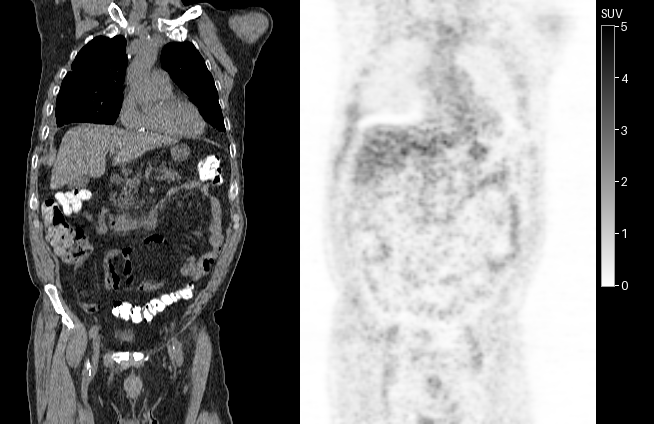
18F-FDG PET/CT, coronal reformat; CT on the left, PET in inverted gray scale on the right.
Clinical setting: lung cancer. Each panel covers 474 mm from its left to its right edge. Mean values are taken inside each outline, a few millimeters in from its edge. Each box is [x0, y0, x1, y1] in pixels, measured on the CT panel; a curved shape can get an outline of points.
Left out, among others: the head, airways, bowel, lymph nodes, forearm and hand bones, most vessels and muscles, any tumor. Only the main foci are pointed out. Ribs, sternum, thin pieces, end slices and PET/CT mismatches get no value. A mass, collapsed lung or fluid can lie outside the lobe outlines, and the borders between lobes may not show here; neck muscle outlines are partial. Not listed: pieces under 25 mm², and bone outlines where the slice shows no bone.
The plane lies in the middle of the trunk.
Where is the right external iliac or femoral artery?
At [90, 325, 98, 335].
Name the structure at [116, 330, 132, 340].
Urinary bladder, peak SUV 1.2 in this picture.
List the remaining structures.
Portal and splenic vein: [125, 176, 138, 183] and [109, 150, 114, 155] and [155, 176, 161, 179]
Right external iliac or femoral vein: [92, 334, 100, 367]
Right upper lobe: [63, 36, 126, 93]; SUVmean 0.4, well below the liver
Left external iliac or femoral artery: [170, 334, 181, 365]; SUVmean 1.2, below the liver
Right middle lobe: [55, 81, 122, 123]; SUVmean 0.4, well below the liver
Right ventricle: [140, 114, 163, 132]; SUVmean 0.9, below the liver
Right gluteus minimus: [49, 308, 55, 324]
Left upper lobe: [162, 43, 225, 132]; SUVmean 0.3, well below the liver
Right ilium: outline 46,283 54,285 59,303 69,317 72,327 68,327 62,322 62,315 57,312 45,292; SUVmean 0.9
Right pubic bone near the pubic tubercle: [111, 351, 128, 363]; SUVmean 1.0
Stomach: [170, 143, 189, 160]; SUVmean 2.1, similar to the liver
Aorta: [127, 39, 157, 106]; SUVmean 1.2, below the liver
Left clavicle: outline 195,6 200,8 200,12 195,18 185,20 181,25 175,25 169,31 161,31 159,29 159,19 175,21 187,9; SUVmean 0.9
Left ribs: [175, 28, 185, 38] and [193, 41, 197, 48] and [205, 60, 210, 68] and [214, 81, 219, 89] and [218, 99, 223, 108] and [224, 118, 228, 128] and [229, 143, 234, 155] and [231, 182, 237, 194]
Right lower lobe: [57, 120, 72, 127]
Left pubic bone near the pubic tubercle: [132, 353, 148, 359]
Right ribs: [104, 24, 117, 37] and [85, 36, 91, 42] and [70, 51, 75, 59] and [59, 69, 65, 78] and [53, 86, 58, 95] and [46, 105, 51, 115] and [42, 126, 47, 136] and [32, 154, 36, 166] and [29, 193, 35, 203]
Liver: [49, 124, 174, 188]; SUVmean 1.9
Gallbladder: [68, 174, 89, 187]; SUVmean 1.2, below the liver
Pancreas: [117, 178, 136, 209] and [154, 165, 180, 181]; SUVmean 1.1, below the liver
Left external iliac or femoral vein: [167, 345, 172, 361]
Myocardium: [153, 96, 205, 136]; SUVmean 1.5, below the liver
Right clavicle: outline 111,2 122,13 128,25 133,26 131,33 125,27 112,20 108,10; SUVmean 0.7
Right atrium: [118, 94, 144, 130]; SUVmean 0.9, below the liver
Main pulmonary artery: [150, 69, 171, 100]; SUVmean 1.3, below the liver
Right femoral artery: [83, 364, 89, 374]
Left ventricle: [168, 105, 199, 132]; SUVmean 1.1, below the liver
Right iliopsoas: [65, 308, 87, 367]; SUVmean 0.7